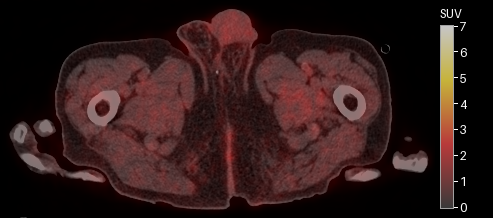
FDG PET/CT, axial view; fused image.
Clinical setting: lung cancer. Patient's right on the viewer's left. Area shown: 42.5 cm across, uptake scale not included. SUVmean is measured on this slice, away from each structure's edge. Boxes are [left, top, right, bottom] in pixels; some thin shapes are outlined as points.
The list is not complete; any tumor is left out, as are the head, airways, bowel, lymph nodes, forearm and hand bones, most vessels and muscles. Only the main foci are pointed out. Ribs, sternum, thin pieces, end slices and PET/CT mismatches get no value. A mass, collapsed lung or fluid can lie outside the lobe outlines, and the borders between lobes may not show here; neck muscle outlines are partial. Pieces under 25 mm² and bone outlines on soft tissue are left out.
Level of the upper thighs, below the pelvic bones.
Left gluteus maximus [278, 126, 362, 187]: mean SUV 0.9. Right gluteus maximus [100, 134, 188, 191]: mean SUV 0.8. Left femur, [333, 85, 365, 120], mean SUV 0.6. The right femur is at [87, 90, 119, 125], mean SUV 0.8.